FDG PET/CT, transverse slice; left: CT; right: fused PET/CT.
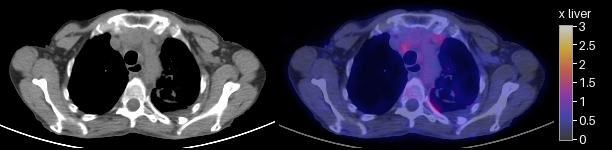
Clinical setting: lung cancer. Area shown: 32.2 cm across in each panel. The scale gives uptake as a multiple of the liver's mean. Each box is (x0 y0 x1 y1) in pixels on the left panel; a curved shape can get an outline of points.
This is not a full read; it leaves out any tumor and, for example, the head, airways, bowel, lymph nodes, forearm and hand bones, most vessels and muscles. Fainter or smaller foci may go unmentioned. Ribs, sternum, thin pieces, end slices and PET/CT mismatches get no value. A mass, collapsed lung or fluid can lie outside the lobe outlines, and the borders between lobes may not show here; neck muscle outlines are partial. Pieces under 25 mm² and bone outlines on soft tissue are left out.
The slice passes through the chest.
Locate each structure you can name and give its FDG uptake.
Left lower lobe: (153 101 175 111). Left upper lobe (151 38 200 109): mean uptake 0.4 times the liver's. The right upper lobe is at (69 34 127 113), mean uptake 0.3 times the liver's. The aorta is at (146 53 157 78). Left deep back muscles: (137 117 153 128). Right deep back muscles: (105 117 128 128). Left clavicle: (153 23 165 33). The right clavicle is at (112 24 122 32). The left scapula is at outline 228,81 237,82 239,87 228,96 219,128 212,129 217,120 213,113 182,127 210,107 219,98, mean uptake 0.4 times the liver's. Right scapula: outline 34,78 45,79 51,100 63,114 71,114 80,119 86,131 80,133 68,121 60,122 59,131 51,128 56,115 42,89 33,82. Sternum: (116 14 159 28). Vertebrae (parts of two levels): (129 79 143 89) and outline 128,84 143,90 143,105 154,115 155,121 141,114 134,119 131,126 131,120 127,116 116,112 124,106 123,94. Right ribs: (92 27 101 37) and (68 60 73 76) and (65 91 68 99) and (69 105 77 111) and (84 114 95 119). Left ribs: (175 33 189 48) and (199 79 204 94) and (146 97 173 125) and (192 103 200 112) and (178 117 187 123).